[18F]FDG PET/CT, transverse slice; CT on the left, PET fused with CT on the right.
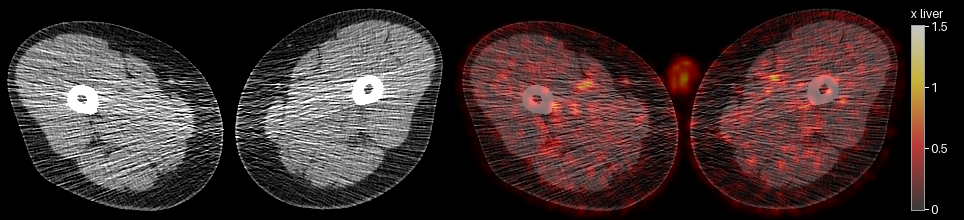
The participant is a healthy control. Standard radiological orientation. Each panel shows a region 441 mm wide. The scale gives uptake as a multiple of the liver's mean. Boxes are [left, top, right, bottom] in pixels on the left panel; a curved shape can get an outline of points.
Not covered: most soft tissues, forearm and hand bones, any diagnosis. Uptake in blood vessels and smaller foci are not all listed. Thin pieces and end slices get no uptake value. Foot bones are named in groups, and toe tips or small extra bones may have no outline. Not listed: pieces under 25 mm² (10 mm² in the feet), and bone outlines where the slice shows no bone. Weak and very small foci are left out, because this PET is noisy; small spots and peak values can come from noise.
Thigh level.
| Structure | Location | Uptake |
|---|---|---|
| left femur | [351, 75, 383, 104] | about 0.2 x liver |
| right femur | [67, 84, 99, 114] | about 0.2 x liver |